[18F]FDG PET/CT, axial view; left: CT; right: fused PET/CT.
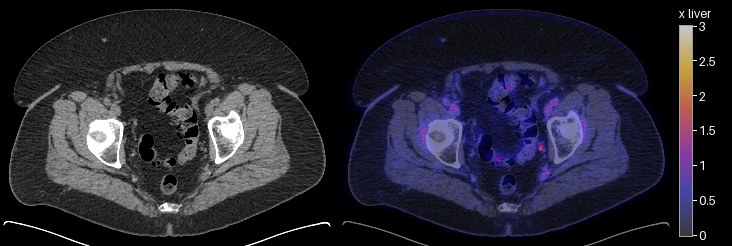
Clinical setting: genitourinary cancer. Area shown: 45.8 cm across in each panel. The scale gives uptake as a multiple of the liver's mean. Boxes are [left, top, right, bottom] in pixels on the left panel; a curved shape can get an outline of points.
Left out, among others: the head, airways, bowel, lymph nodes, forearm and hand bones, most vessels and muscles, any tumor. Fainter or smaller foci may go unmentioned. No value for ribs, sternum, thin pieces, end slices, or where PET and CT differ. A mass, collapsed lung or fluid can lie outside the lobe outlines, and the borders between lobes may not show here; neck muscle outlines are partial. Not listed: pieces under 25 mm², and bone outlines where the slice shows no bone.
The slice passes through the pelvis.
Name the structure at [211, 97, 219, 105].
Left external iliac or femoral artery.
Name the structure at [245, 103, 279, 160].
Left gluteus medius, mean uptake 0.3 times the liver's.
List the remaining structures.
Left iliopsoas: [215, 88, 247, 115]; mean uptake 0.3 times the liver's
Left gluteus minimus: outline 252,105 254,106 253,138 248,148 238,158 235,158 244,138 246,121 250,116 249,108; mean uptake 0.5 times the liver's
Left ilium and acetabulum: [208, 109, 243, 163]; mean uptake 0.3 times the liver's
Coccyx or lowest sacrum: [160, 203, 179, 211]
Right ilium and acetabulum: [87, 119, 123, 167]; mean uptake 0.3 times the liver's
Right gluteus minimus: outline 73,128 81,135 87,149 95,159 88,158 75,147 70,137 70,131; mean uptake 0.4 times the liver's
Right external iliac or femoral vein: [110, 104, 120, 115]
Left external iliac or femoral vein: [205, 104, 213, 116]
Right gluteus maximus: outline 52,155 86,171 119,180 148,203 150,212 146,215 112,199 56,181 49,173; mean uptake 0.3 times the liver's
Right gluteus medius: [50, 117, 78, 162]; mean uptake 0.3 times the liver's
Right iliopsoas: [82, 99, 113, 118]; mean uptake 0.3 times the liver's
Right external iliac or femoral artery: [104, 98, 111, 105]
Left gluteus maximus: outline 279,149 285,154 287,163 282,173 264,183 224,198 205,209 198,211 188,209 189,202 208,183 235,169 262,160; mean uptake 0.3 times the liver's